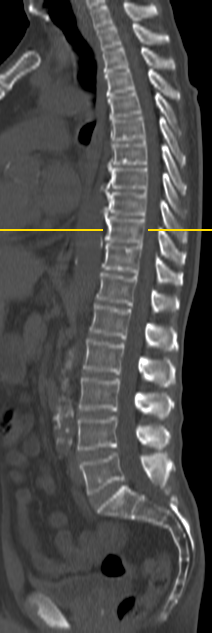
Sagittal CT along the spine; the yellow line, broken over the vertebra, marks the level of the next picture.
The slice is at T10.
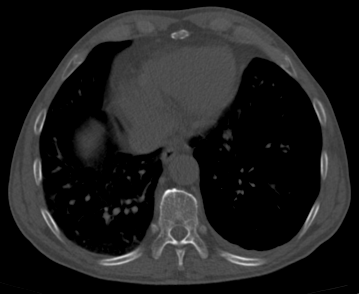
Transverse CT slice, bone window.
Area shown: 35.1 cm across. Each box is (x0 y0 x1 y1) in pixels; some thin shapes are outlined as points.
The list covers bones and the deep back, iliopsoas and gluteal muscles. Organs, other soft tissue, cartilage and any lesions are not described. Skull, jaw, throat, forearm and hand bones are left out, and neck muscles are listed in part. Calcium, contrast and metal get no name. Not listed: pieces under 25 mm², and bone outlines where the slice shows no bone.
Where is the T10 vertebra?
At (151 189 207 259).
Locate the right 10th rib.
At (97 249 141 265) and (153 225 157 232).
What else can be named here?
Left 10th rib: (219 251 266 265) and (199 226 204 232)
Sternum: (172 30 187 37)
Right deep back muscles: (133 249 176 272)
Right 7th rib: (34 109 45 132)
Left 8th rib: (320 150 327 179)
Part of T9: (177 250 184 268)
Right 9th rib: (40 207 59 239)
Left 7th rib: (313 98 326 123)
Left 6th rib: (282 58 295 75)
Left deep back muscles: (185 249 229 274)
Right 8th rib: (33 158 41 183)
Right 6th rib: (62 55 81 79)
Left 9th rib: (300 201 319 236)